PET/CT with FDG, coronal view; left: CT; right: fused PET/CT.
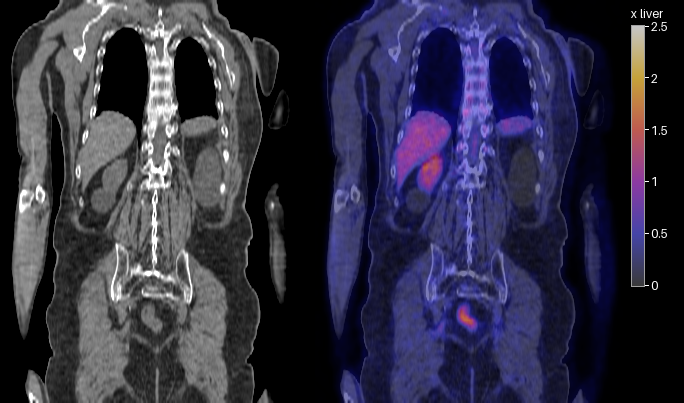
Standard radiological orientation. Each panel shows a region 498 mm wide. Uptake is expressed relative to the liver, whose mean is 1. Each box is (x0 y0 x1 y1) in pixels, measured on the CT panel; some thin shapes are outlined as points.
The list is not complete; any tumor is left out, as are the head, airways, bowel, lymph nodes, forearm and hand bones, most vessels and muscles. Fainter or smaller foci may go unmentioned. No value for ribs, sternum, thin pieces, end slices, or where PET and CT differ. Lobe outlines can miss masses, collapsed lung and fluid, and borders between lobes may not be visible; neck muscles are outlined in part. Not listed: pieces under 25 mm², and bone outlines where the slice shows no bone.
The plane lies in the back part of the trunk.
Anatomy and uptake:
- Right kidney: (92 159 126 205); mean uptake 0.8 times the liver's
- Liver: (80 112 134 186); mean uptake on this slice 0.9 times the whole liver's mean
- Left lower lobe: (175 41 217 121); mean uptake 0.3 times the liver's
- Right lower lobe: (97 31 146 136); mean uptake 0.2 times the liver's
- Right upper lobe: outline 122,28 128,28 128,30 121,37 121,40 118,40 114,44 109,61 104,68 105,53 107,52 109,41
- Spleen: (181 116 215 133); mean uptake 0.7 times the liver's
- Left deep back muscles: (159 175 191 268) and (163 12 180 30); mean uptake 0.3 times the liver's
- Right deep back muscles: (116 194 150 265) and (140 9 156 27); mean uptake 0.3 times the liver's
- Left gluteus maximus: (177 262 225 402); mean uptake 0.3 times the liver's
- Right gluteus maximus: (76 275 126 402); mean uptake 0.3 times the liver's
- Right gluteus medius: (97 250 115 277)
- Left ilium: (176 250 191 302); mean uptake 0.3 times the liver's
- Right ilium: (110 244 128 299); mean uptake 0.4 times the liver's
- Sacrum: (119 269 185 302); mean uptake 0.3 times the liver's
- Right humerus: (35 184 44 202)
- Left scapula: outline 205,28 207,31 210,31 214,37 216,37 216,40 219,41 223,47 223,55 225,61 227,62 228,71 232,72 233,75 232,83 228,77 228,72 224,59 222,58 220,47 214,40 212,40 212,37 206,33
- Right scapula: outline 89,0 104,0 105,3 114,3 114,5 110,5 109,11 105,11 104,15 94,21 85,31 85,52 80,61 74,50 76,47 83,46 83,31 86,25 89,24 90,19 96,19 102,11 100,5 94,5
- Vertebrae (parts of 16 levels): (158 9 161 15) and (155 22 163 30) and (143 25 180 40) and (162 41 169 61) and (150 47 159 61) and (150 62 172 77) and (150 78 172 90) and (148 94 172 108) and (148 109 171 124) and (147 125 155 140) and (165 125 171 136) and (147 144 153 155) and (165 144 170 158) and (142 159 171 186) and (140 178 147 190) and (166 181 170 186) and (151 191 156 205) and (152 206 156 221) and (151 222 156 240) and (152 241 156 252) and (152 256 156 265); mean uptake 0.6 times the liver's
- Right ribs: (129 25 140 33) and (103 31 113 40) and (146 44 149 52) and (97 50 104 58) and (97 66 101 74) and (94 84 99 96) and (90 106 94 118) and (83 131 87 143) and (142 144 146 152) and (76 166 79 177)
- Left ribs: (197 37 207 49) and (171 41 178 52) and (171 59 173 68) and (209 59 215 68) and (214 78 220 90) and (218 100 222 111) and (172 106 175 115) and (222 125 227 136) and (173 125 176 130) and (172 147 178 155) and (224 150 228 161) and (221 184 224 193)